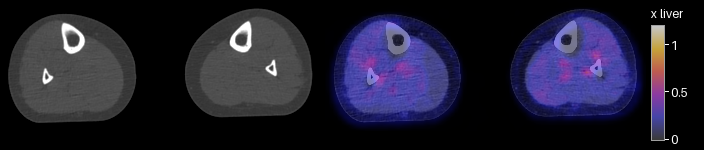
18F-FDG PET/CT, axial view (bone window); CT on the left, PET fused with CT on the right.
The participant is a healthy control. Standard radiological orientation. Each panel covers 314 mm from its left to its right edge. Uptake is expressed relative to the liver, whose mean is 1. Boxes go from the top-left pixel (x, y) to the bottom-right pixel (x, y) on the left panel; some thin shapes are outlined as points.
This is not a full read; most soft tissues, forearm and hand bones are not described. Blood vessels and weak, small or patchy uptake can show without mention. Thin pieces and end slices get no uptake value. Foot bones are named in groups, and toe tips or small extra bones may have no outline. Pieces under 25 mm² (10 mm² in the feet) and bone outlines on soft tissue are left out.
Lower legs.
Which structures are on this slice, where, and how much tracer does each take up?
| Structure | Location | Uptake |
|---|---|---|
| left fibula | (265, 60) to (277, 76) | - |
| right fibula | (42, 68) to (52, 84) | - |
| left tibia | (229, 21) to (252, 53) | about 0.1 x liver |
| right tibia | (60, 22) to (85, 54) | about 0.1 x liver |